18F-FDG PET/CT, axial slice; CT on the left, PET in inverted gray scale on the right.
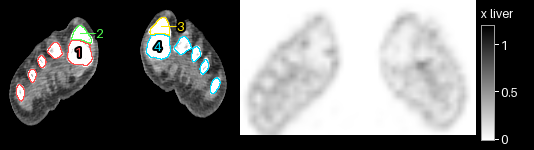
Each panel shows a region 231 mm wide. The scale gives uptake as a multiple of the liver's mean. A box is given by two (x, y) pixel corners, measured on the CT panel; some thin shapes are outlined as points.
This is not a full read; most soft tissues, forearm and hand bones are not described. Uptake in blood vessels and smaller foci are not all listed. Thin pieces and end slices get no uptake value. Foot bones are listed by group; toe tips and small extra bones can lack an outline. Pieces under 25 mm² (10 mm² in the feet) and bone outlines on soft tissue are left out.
The slice passes through the ankles or feet.
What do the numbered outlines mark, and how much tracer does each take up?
1: right metatarsal bones, mean uptake 0.1 times the liver's
2: right toe bones
3: left toe bones
4: left metatarsal bones, mean uptake 0.1 times the liver's